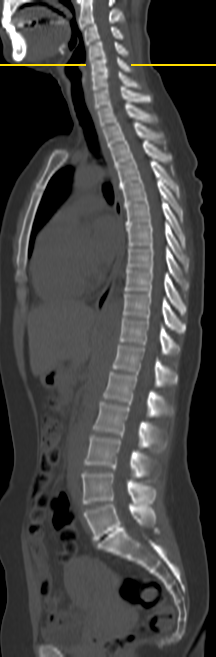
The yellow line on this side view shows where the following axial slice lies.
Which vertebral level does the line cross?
The line crosses the C5 vertebral body.
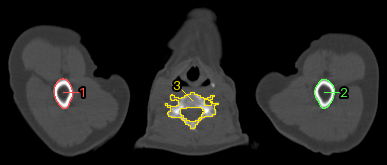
Axial CT, bone window.
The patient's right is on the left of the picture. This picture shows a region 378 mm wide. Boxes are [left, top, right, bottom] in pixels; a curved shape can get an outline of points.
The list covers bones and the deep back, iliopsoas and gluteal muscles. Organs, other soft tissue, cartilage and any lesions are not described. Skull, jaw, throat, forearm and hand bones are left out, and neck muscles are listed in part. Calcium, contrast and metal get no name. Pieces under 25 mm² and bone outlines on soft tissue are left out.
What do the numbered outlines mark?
1: right humerus
2: left humerus
3: C5 vertebra